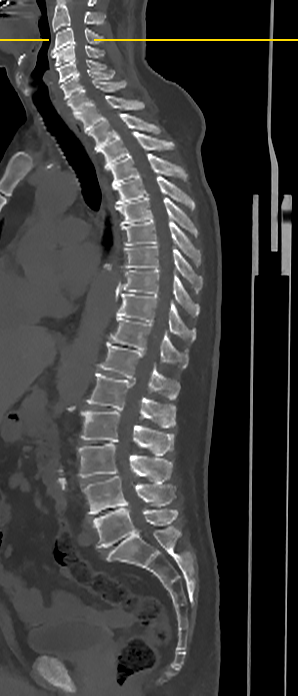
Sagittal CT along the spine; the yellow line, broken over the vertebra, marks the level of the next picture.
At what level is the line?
Level: C3.
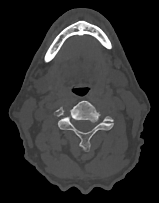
Transverse CT slice, bone window.
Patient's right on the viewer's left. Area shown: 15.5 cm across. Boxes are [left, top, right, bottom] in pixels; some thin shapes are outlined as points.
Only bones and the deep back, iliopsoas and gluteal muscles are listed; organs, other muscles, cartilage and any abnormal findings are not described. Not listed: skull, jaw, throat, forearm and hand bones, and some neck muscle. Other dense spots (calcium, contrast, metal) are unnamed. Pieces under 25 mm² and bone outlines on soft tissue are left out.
Anatomy:
C3 vertebra: outline 64,117 69,117 73,127 84,133 101,122 113,124 110,129 96,130 89,139 89,150 85,150 79,146 81,139 73,130 59,129 57,126 57,122 and [70, 100, 98, 121] and [54, 107, 63, 116]
Part of C4: [104, 116, 112, 121]